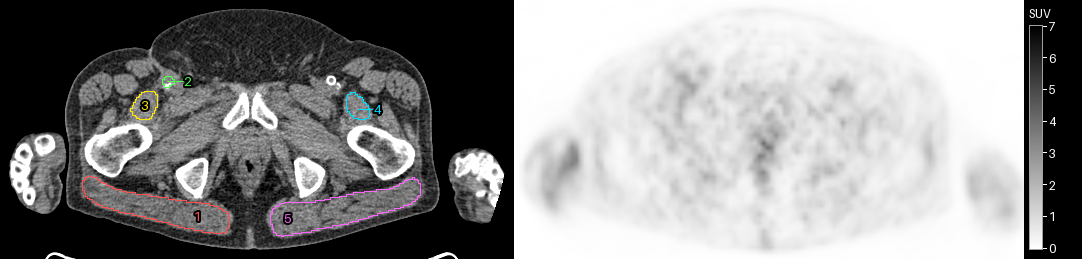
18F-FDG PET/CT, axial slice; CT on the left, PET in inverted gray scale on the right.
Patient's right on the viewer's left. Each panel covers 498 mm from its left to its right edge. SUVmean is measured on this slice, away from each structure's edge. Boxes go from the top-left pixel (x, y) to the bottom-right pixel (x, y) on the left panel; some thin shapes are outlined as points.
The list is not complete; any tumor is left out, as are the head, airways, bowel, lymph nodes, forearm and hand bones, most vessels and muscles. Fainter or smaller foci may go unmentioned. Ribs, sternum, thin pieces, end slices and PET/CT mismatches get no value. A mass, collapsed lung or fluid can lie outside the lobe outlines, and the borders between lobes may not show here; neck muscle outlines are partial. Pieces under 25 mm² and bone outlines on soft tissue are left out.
The slice passes through the pelvis.
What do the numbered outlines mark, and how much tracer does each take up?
1: right gluteus maximus, mean SUV 0.7
2: right femoral artery
3: right iliopsoas muscle, mean SUV 1.2
4: left iliopsoas muscle, mean SUV 1.0
5: left gluteus maximus, mean SUV 0.7
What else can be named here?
Right femoral vein: (173, 83) to (181, 91)
Left ischium: (293, 157) to (325, 196); mean SUV 1.3
Left pubis: (252, 92) to (277, 131); mean SUV 1.3
Right ischium: (176, 159) to (208, 198); mean SUV 1.4
Right pubis: (224, 92) to (248, 130); mean SUV 1.2
Left femur: (347, 125) to (414, 179); mean SUV 0.6
Right femur: (85, 123) to (152, 176); mean SUV 0.5